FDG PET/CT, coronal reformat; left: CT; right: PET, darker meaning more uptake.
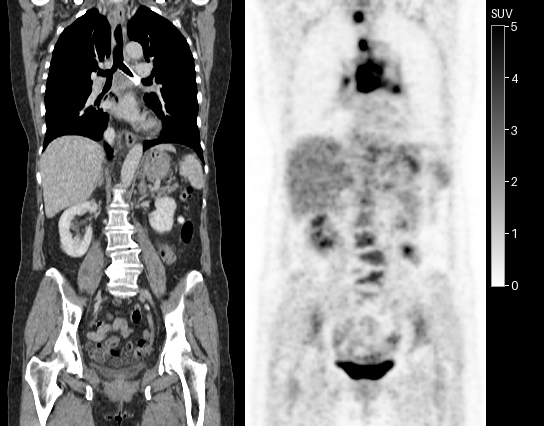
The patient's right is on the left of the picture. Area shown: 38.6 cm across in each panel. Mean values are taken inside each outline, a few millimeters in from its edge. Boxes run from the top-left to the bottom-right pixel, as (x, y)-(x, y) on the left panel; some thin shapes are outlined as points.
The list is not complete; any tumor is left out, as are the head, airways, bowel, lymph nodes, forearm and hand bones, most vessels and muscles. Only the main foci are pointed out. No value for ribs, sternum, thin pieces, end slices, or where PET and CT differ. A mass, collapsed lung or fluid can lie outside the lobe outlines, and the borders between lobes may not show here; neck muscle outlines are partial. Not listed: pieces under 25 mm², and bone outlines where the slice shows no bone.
The plane lies in the middle of the trunk.
| Structure | Location | Uptake |
|---|---|---|
| left adrenal gland | (137, 176)-(146, 196) | - |
| right adrenal gland | (93, 169)-(103, 189) | - |
| urinary bladder | (102, 362)-(145, 378) | peak over SUV 5, where the scale ends |
| left kidney | (149, 197)-(175, 232) | - |
| right kidney | (59, 201)-(96, 256) | SUVmean about 2.4, similar to the liver |
| liver | (40, 135)-(103, 217) and (156, 145)-(174, 151) | SUVmean about 2.2 |
| left lower lobe | (146, 88)-(202, 159) | SUVmean about 0.4, well below the liver |
| right lower lobe | (43, 92)-(106, 147) and (104, 145)-(111, 153) | SUVmean about 0.4, well below the liver |
| right middle lobe | (45, 92)-(87, 108) | - |
| left upper lobe | (128, 6)-(195, 104) | SUVmean about 0.4, well below the liver |
| right upper lobe | (45, 9)-(109, 95) | SUVmean about 0.4, well below the liver |
| pancreas | (151, 184)-(177, 196) | - |
| spleen | (179, 154)-(203, 189) | SUVmean about 1.8, below the liver |
| stomach | (142, 146)-(169, 177) | SUVmean about 2.3; in or next to it: peak SUV 4.0 in this picture |
| myocardium | (142, 118)-(158, 132) | - |
| left atrium | (109, 96)-(142, 123) | SUVmean about 1.5, below the liver |
| aorta | (121, 145)-(141, 187) and (125, 43)-(141, 57) | SUVmean about 2.0, similar to the liver |
| left iliac vein | (137, 287)-(153, 309) | - |
| inferior vena cava | (103, 128)-(114, 144) | - |
| portal and splenic vein | (149, 184)-(158, 190) | - |
| pulmonary artery | (135, 64)-(150, 76) and (97, 86)-(100, 91) | SUVmean about 1.5, below the liver |
| left gluteus medius | (187, 283)-(216, 356) | SUVmean about 0.9 |
| right gluteus medius | (25, 276)-(56, 359) | SUVmean about 0.9 |
| left gluteus minimus | outline (184, 313) (188, 315) (189, 326) (195, 342) (202, 351) (202, 357) (196, 357) (188, 342) (184, 323) (182, 322) | SUVmean about 1.0 |
| right gluteus minimus | outline (57, 315) (61, 315) (61, 329) (58, 337) (47, 354) (36, 357) (37, 353) (48, 342) (56, 324) | SUVmean about 0.9 |
| left psoas | (137, 227)-(164, 296) | SUVmean about 0.8 |
| left iliopsoas | (163, 285)-(181, 314) | SUVmean about 0.8 |
| right psoas | (77, 240)-(102, 290) | SUVmean about 0.9 |
| right iliopsoas | (62, 280)-(84, 305) | - |
| left ilium and acetabulum | outline (192, 270) (197, 270) (202, 276) (202, 280) (195, 283) (193, 290) (183, 295) (181, 322) (183, 323) (184, 339) (189, 345) (189, 350) (173, 350) (166, 358) (167, 371) (159, 374) (160, 357) (167, 341) (165, 317) (176, 309) (184, 292) (186, 280) | SUVmean about 1.8 |
| left inferior pubic (ischiopubic) ramus | (143, 387)-(150, 399) | - |
| right ilium and acetabulum | outline (48, 268) (55, 268) (58, 272) (64, 296) (80, 312) (75, 327) (75, 344) (81, 364) (81, 376) (76, 372) (70, 371) (71, 357) (66, 352) (59, 352) (55, 348) (63, 322) (62, 295) (56, 281) (49, 275) (45, 275) | SUVmean about 1.7 |
| right inferior pubic (ischiopubic) ramus and ischium | (86, 385)-(91, 399) | - |
| sacrum | (110, 291)-(134, 297) | - |
| left clavicle | (157, 0)-(163, 3) | - |
| right clavicle | (74, 0)-(81, 5) | - |
| left femur | (164, 347)-(206, 425) | SUVmean about 1.0 |
| right femur | (25, 347)-(73, 425) | SUVmean about 1.0 |
| left humerus | (192, 0)-(207, 5) | - |
| right humerus | (32, 0)-(48, 5) | - |
| vertebrae (parts of five levels) | (111, 190)-(124, 205) and (106, 210)-(131, 228) and (106, 231)-(136, 249) and (107, 250)-(141, 269) and (106, 270)-(138, 286) | SUVmean about 2.8 |
| right ribs | (76, 9)-(85, 18) and (57, 28)-(62, 35) and (49, 45)-(53, 52) and (45, 62)-(48, 68) and (43, 73)-(47, 78) and (41, 86)-(44, 93) and (41, 103)-(44, 115) and (41, 124)-(44, 132) and (39, 146)-(42, 153) and (36, 173)-(40, 183) and (40, 205)-(42, 213) | - |
| left ribs | (151, 8)-(160, 14) and (173, 21)-(180, 27) and (186, 39)-(190, 44) and (193, 53)-(195, 57) and (195, 66)-(197, 70) and (196, 77)-(199, 82) and (196, 92)-(200, 102) and (196, 118)-(199, 127) and (200, 143)-(203, 149) and (204, 165)-(207, 172) and (203, 199)-(205, 205) | - |
On PET there is increased uptake at (92, 360)-(147, 378), in or next to the urinary bladder (peak over SUV 5, where the scale ends). On PET there is increased uptake at (70, 218)-(76, 224) and (75, 240)-(82, 245), in or next to the right kidney (highest among them: peak SUV 4.9 in this picture).
An area of increased uptake lies in the chest, near the midline, covering (109, 38)-(155, 93); peak over SUV 5, where the scale ends. A focus of increased uptake lies in the lower neck or upper chest, near the midline, next to the right upper lobe, at (107, 11)-(119, 22); peak over SUV 5, where the scale ends. A focus of increased uptake lies in the chest, right of the midline, at (97, 77)-(105, 83); peak over SUV 5, where the scale ends.
There is also increased uptake at (159, 248)-(164, 252) (peak over SUV 5, where the scale ends), outside the named organs.